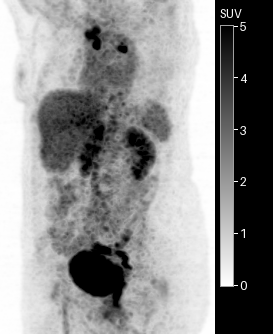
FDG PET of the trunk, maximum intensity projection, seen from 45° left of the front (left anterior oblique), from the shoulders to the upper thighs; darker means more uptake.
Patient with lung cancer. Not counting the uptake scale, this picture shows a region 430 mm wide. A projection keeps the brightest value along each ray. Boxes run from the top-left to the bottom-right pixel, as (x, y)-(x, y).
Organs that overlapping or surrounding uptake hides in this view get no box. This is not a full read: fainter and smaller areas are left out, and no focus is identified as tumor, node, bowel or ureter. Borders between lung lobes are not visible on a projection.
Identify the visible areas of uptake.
Heart (75, 57)-(135, 99): SUV up to 4.2 here. Liver (34, 89)-(111, 181): around SUV 3.5 as projected. Spleen, (130, 95)-(172, 147), around SUV 2.6 as projected. Right kidney, (73, 122)-(108, 183), peak above the display maximum of SUV 5. Left kidney, (119, 126)-(158, 186), peak above the display maximum of SUV 5.
A focus of increased uptake lies in the chest, near the midline, at (83, 24)-(101, 50); peak above the display maximum of SUV 5. There is a focus of increased uptake in the chest, left of the midline (peak above the display maximum of SUV 5), at (116, 44)-(128, 52). A focus of increased uptake lies over the liver, at (75, 117)-(85, 126); peak above the display maximum of SUV 5.
Further areas of uptake project over the abdomen or pelvis at (68, 242)-(127, 309); peak above the display maximum of SUV 5.